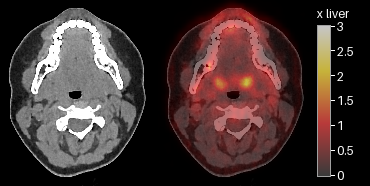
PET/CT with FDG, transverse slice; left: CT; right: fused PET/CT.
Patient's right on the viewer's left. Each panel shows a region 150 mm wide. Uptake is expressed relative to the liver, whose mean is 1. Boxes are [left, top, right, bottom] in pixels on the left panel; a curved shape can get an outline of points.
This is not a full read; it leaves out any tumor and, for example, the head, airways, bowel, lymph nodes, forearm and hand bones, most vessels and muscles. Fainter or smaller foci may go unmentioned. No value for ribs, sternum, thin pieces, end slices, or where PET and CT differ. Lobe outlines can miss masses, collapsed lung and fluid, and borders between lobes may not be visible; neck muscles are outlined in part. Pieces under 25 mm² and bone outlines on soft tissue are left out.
Level of the upper cervical spine.
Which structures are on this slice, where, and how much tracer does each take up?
On this slice:
- Cervical vertebra: [56, 105, 104, 145]; mean uptake 0.6 times the liver's
A focus of increased uptake lies at the level of the upper neck, near the midline, in front of the spine, at [82, 77, 93, 87]; peak uptake 2.3 times the liver's mean. There is a focus of increased uptake at the level of the upper neck, right of the midline, in front of the spine (peak uptake 1.7 times the liver's mean), at [58, 79, 65, 87].